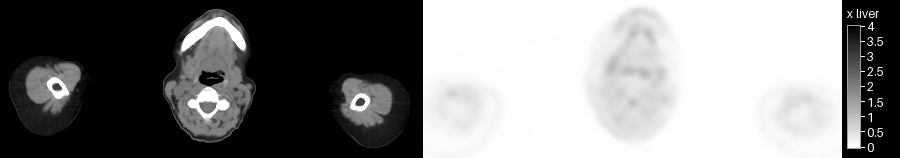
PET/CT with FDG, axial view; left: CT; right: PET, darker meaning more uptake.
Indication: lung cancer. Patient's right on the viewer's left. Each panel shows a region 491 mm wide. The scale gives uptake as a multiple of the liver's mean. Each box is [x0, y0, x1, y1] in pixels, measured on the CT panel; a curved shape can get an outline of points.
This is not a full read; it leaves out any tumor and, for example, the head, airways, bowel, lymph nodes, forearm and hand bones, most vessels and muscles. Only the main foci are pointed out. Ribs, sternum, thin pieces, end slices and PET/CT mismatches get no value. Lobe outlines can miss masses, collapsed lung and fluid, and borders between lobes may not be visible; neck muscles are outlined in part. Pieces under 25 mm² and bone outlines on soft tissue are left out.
Level of the middle cervical spine.
Left humerus [350, 93, 369, 110]: mean uptake 0.3 times the liver's. Right humerus, [47, 78, 67, 98], mean uptake 0.2 times the liver's. Cervical vertebrae (parts of two levels) at [201, 87, 214, 93] and outline 215,92 217,99 224,100 228,105 223,109 217,109 206,122 201,113 189,106 188,102 195,100 201,93 207,97.